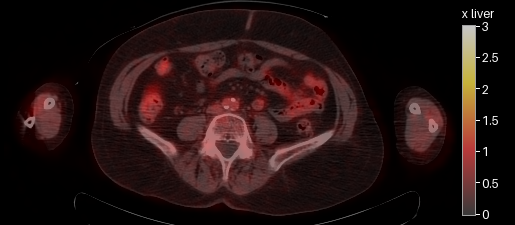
FDG PET/CT, transverse slice; PET fused with CT.
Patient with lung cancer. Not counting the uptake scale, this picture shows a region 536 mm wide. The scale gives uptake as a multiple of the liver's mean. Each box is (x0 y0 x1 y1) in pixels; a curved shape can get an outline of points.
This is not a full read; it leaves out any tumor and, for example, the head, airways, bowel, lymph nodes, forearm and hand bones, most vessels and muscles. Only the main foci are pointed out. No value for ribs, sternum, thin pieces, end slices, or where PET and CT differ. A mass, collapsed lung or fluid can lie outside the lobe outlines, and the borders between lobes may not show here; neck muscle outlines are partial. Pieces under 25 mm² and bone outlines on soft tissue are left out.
Lower abdomen, at the iliac crests.
Left common iliac artery at (231 101 237 109). The right common iliac artery is at (222 100 229 108). Inferior vena cava: (212 105 220 112). Left deep back muscles, (231 160 269 193), mean uptake 0.3 times the liver's. The right deep back muscles are at (175 154 220 191), mean uptake 0.3 times the liver's. The left psoas is at (255 117 275 142), mean uptake 0.3 times the liver's. Right psoas (178 116 204 140): mean uptake 0.3 times the liver's. The left ilium is at outline 328,132 331,135 323,143 291,157 276,170 270,164 270,159 278,150, mean uptake 0.4 times the liver's. Right ilium: outline 143,128 173,147 169,156 142,134. Vertebra, outline 226,114 243,120 248,138 259,152 251,151 247,159 239,156 233,159 224,179 218,156 201,153 197,145 202,144 213,119, mean uptake 0.5 times the liver's.